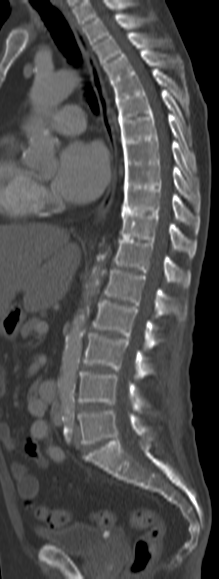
Sagittal CT following the curve of the spine, bone window.
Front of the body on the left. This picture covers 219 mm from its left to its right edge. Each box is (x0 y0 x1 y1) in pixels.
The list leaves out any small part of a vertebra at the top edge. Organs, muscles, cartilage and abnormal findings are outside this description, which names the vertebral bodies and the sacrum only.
The vertebral bodies shown are:
T1: (74 3 93 22)
T2: (85 21 105 40)
T3: (95 40 117 59)
T4: (105 57 129 80)
T5: (113 75 141 98)
T6: (116 96 149 118)
T7: (121 117 156 140)
T8: (124 141 159 161)
T9: (125 168 159 182)
T10: (124 187 159 212)
T11: (122 213 156 238)
T12: (115 240 152 269)
L1: (107 270 144 301)
L2: (95 300 136 333)
L3: (85 334 126 367)
L4: (80 372 115 402)
L5: (80 411 115 443)
Sacrum and coccyx: (85 438 201 569)